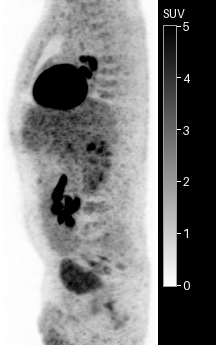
FDG PET maximum intensity projection (MIP), seen from the left side, shoulders to thighs, in inverted gray scale.
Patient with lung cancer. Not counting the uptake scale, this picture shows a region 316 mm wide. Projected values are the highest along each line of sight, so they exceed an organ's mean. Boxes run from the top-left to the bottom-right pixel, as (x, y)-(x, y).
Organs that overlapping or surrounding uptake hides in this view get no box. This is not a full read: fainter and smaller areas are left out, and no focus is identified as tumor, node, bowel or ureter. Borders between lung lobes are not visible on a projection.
| Structure | Location | Uptake |
|---|---|---|
| heart | (31, 58)-(97, 111) | peak above SUV 5, the top of the scale |
| liver | (15, 85)-(121, 176) | projected value about SUV 3.0 |
| kidney region | (77, 136)-(114, 195) | peak above SUV 5, the top of the scale |
A focus of increased uptake lies at the level of the chest, at (78, 65)-(92, 80); peak above SUV 5, the top of the scale. Focal uptake at the level of the chest, at (86, 55)-(98, 72): peak above SUV 5, the top of the scale. A focus of increased uptake lies at the level of the chest, at (78, 55)-(87, 63); peak above SUV 5, the top of the scale.
Further areas of uptake project over the abdomen or pelvis at (49, 173)-(80, 228) and (60, 263)-(96, 294); brightest of these: peak above SUV 5, the top of the scale.